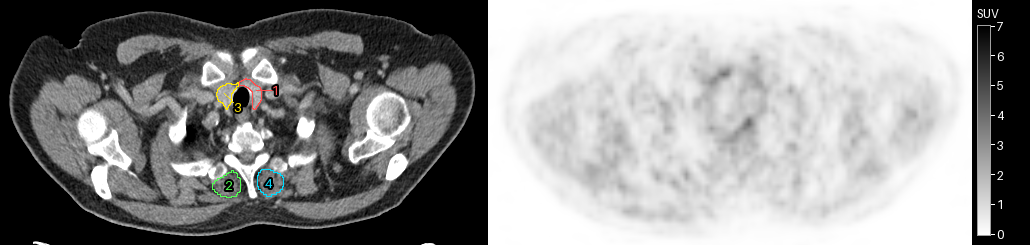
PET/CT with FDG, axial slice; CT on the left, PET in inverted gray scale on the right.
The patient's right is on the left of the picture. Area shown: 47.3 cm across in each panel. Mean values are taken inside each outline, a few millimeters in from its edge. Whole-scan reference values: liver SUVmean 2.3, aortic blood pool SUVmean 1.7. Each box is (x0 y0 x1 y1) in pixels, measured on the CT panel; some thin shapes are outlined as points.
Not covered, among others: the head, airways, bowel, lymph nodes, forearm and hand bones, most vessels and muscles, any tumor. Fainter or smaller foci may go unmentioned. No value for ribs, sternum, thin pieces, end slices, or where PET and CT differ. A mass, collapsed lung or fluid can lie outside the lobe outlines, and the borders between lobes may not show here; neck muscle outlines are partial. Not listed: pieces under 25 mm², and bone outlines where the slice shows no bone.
The slice passes through the thoracic inlet.
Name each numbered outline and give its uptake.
1: left thyroid lobe
2: right deep back muscles, SUVmean about 1.0
3: right thyroid lobe, SUVmean about 1.8, below the liver
4: left deep back muscles, SUVmean about 1.0
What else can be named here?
Left clavicle: (252 59 279 84); SUVmean about 2.0
Right clavicle: (200 61 224 85); SUVmean about 1.6
Left humerus: (366 92 410 140); SUVmean about 0.8
Right humerus: (77 109 110 146); SUVmean about 1.0
Left scapula: (349 129 394 161) and (386 154 407 179); SUVmean about 1.3
Right scapula: (87 129 136 198); SUVmean about 1.5
Sternum: (241 49 256 62) and (216 53 232 63)
Vertebrae (parts of two levels): (229 124 263 151) and outline 264,153 268,157 254,170 253,188 256,196 251,197 248,184 240,172 226,160 237,160 250,166 257,156 and (224 155 236 160) and (271 158 287 171) and (209 163 225 179); SUVmean about 2.0
Right ribs: (169 120 185 143) and (174 161 212 174)
Left ribs: (297 118 313 138) and (288 155 314 165)
There is a focus of increased uptake in the lower neck, near the midline, next to the spine (peak SUV 4.1 in this picture), at (254 118 264 129). A focus of increased uptake lies in the lower neck, near the midline, at (231 70 240 76); peak SUV 3.8 in this picture.